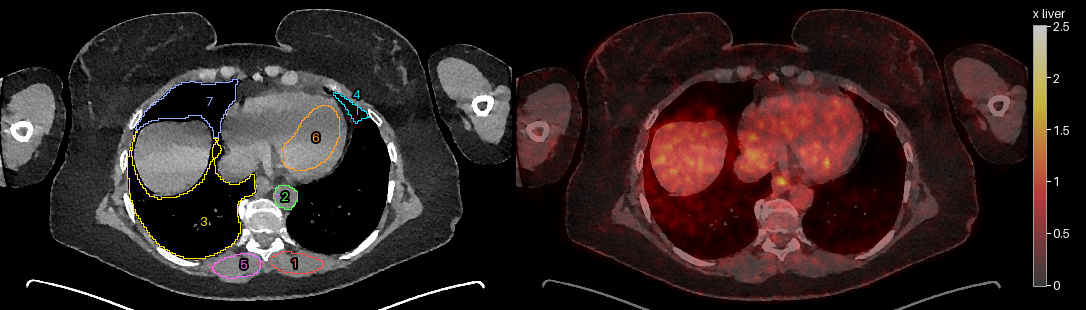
PET/CT with FDG, axial view; left: CT; right: fused PET/CT.
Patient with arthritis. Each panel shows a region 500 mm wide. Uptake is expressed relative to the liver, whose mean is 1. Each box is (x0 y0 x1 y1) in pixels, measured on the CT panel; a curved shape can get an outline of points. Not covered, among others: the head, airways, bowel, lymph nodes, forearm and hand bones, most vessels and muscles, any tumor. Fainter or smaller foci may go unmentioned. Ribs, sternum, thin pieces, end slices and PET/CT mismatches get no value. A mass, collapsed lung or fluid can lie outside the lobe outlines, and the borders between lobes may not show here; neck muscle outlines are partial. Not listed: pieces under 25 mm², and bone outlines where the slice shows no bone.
Lower chest and upper abdomen.
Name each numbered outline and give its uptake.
1: left deep back muscles, mean uptake 0.3 times the liver's
2: aorta, mean uptake 0.7 times the liver's
3: right lower lobe, mean uptake 0.3 times the liver's
4: left upper lobe
5: right deep back muscles, mean uptake 0.2 times the liver's
6: left ventricle, mean uptake 0.8 times the liver's
7: right middle lobe, mean uptake 0.2 times the liver's
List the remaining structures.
Liver: (133 121 209 195); mean uptake on this slice 0.9 times the whole liver's mean
Left lower lobe: (287 118 389 253); mean uptake 0.2 times the liver's
Myocardium: outline 321,97 334,100 344,112 347,139 339,159 330,170 316,178 295,178 288,168 307,171 331,156 340,138 337,111 328,104 312,108 300,120 293,135 283,143 280,159 275,153 274,142 298,109; mean uptake 0.6 times the liver's
Right atrium: (224 112 267 164); mean uptake 0.8 times the liver's
Right ventricle: (243 91 317 144); mean uptake 0.7 times the liver's
Inferior vena cava: (218 153 255 181); mean uptake 0.8 times the liver's
Left humerus: (473 95 493 115); mean uptake 0.2 times the liver's
Right humerus: (10 121 33 141); mean uptake 0.4 times the liver's
Vertebrae (parts of two levels): (239 199 281 223) and (247 234 258 246) and (272 237 281 246) and (247 245 283 259)
Right ribs: (129 109 142 128) and (120 149 126 170) and (123 194 133 219) and (241 229 247 242) and (157 246 197 265)
Left ribs: (368 109 380 124) and (388 142 396 161) and (388 180 394 201) and (281 227 290 241) and (340 229 377 258)